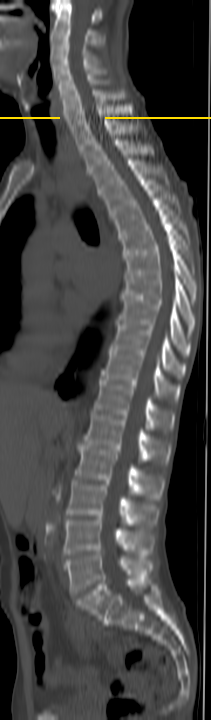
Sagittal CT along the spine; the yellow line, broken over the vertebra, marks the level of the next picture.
The slice is at C7.
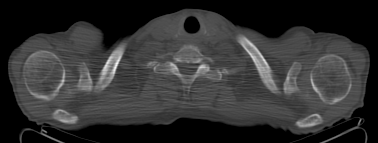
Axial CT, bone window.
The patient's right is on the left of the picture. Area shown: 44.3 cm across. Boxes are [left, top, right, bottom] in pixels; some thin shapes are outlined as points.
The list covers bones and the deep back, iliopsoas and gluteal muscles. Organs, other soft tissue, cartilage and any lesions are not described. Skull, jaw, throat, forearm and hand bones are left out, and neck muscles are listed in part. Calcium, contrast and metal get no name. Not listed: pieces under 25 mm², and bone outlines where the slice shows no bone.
The C7 vertebra is at [158, 45, 212, 62] and outline 198,69 203,69 204,72 193,80 188,90 183,88 181,79 172,72 178,71 182,75 190,76. The part of T1 is at [154, 62, 178, 73] and [198, 66, 221, 80]. Right 1st rib: [147, 62, 156, 65]. The left clavicle is at outline 240,36 251,42 261,54 281,93 272,92 266,86 255,62 240,42. The right clavicle is at outline 118,48 122,48 122,52 113,76 105,87 92,92 102,69. Left humerus: [310, 54, 351, 103]. Right humerus at [24, 50, 66, 100]. The left scapula is at [283, 64, 313, 99] and [297, 113, 322, 126]. Right scapula at [60, 66, 93, 95] and [52, 108, 76, 122]. Left deep back muscles: [192, 81, 215, 105]. The right deep back muscles are at [156, 77, 178, 101].